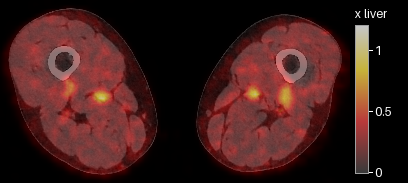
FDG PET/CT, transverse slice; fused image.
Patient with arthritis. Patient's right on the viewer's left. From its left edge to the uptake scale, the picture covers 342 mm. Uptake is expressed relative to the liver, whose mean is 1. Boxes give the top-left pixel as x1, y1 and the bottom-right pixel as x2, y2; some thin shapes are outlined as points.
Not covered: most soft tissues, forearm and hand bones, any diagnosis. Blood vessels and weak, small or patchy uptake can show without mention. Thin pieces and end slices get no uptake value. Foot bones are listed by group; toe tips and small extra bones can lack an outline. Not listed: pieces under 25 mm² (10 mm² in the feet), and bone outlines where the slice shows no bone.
The slice passes through the thighs.
The left femur is at x1=276 y1=46 x2=307 y2=82, about 0.1 x liver. Right femur, x1=47 y1=45 x2=80 y2=79, about 0.1 x liver.